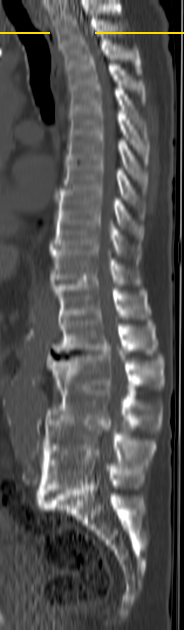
Sagittal CT along the spine; the yellow line, broken over the vertebra, marks the level of the next picture.
The line runs through the body of T2.
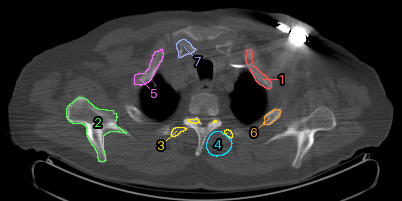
CT, axial slice, bone window.
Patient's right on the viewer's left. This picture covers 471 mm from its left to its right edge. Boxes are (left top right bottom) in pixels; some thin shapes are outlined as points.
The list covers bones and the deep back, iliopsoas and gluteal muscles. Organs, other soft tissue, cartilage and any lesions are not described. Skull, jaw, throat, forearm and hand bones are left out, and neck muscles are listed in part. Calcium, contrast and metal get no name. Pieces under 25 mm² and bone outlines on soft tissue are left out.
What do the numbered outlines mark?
1: left 1st rib
2: right scapula
3: T3 vertebra
4: left deep back muscles
5: right 1st rib
6: left 2nd rib
7: right clavicle
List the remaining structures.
T2 vertebra: (189 93 218 115) and outline 185,119 200,127 220,122 220,125 206,135 198,155 195,153 199,142 198,135 192,127 185,124
Right 2nd rib: (126 105 142 122)
Right 3rd rib: (161 126 168 134)
Sternum: (180 26 227 40)
Left clavicle: (216 39 233 57)
Left scapula: outline 318,105 333,112 335,125 314,134 312,146 296,167 293,165 297,151 295,140 288,136 272,139 287,129 285,118 288,121 306,116
Right deep back muscles: (169 130 196 154)